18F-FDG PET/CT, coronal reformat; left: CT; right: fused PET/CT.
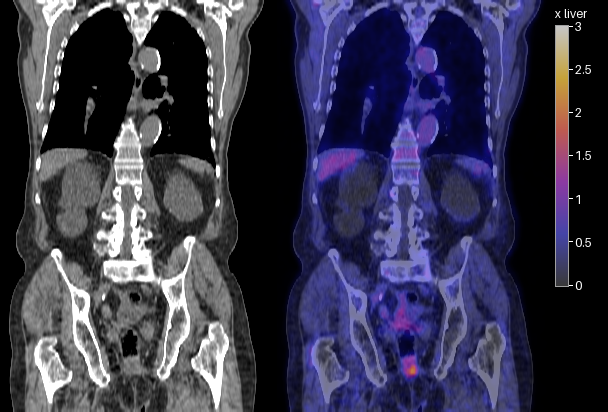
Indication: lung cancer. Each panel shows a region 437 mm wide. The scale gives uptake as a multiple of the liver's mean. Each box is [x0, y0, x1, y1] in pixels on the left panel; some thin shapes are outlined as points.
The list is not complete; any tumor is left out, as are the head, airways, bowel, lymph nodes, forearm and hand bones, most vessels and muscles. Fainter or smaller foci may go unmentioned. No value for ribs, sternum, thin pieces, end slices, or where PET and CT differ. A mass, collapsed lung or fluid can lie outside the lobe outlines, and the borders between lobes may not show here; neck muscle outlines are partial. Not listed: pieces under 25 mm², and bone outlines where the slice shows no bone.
The plane lies in the back part of the trunk.
| Structure | Location | Uptake |
|---|---|---|
| left kidney | [189, 187, 199, 205] | - |
| right kidney | [59, 209, 85, 227] | - |
| liver | [40, 150, 86, 180] | here 0.9 times the whole liver's mean |
| left lower lobe | [150, 69, 214, 164] and [143, 75, 164, 99] | mean uptake 0.3 times the liver's |
| right lower lobe | [42, 69, 133, 155] | mean uptake 0.3 times the liver's |
| left upper lobe | [146, 12, 206, 74] | mean uptake 0.3 times the liver's |
| right upper lobe | [61, 9, 131, 77] | mean uptake 0.3 times the liver's |
| spleen | [180, 159, 209, 171] | mean uptake 0.7 times the liver's |
| aorta | [140, 115, 161, 146] and [139, 47, 159, 71] | mean uptake 0.8 times the liver's |
| left deep back muscles | [152, 0, 155, 2] | - |
| left gluteus medius | [192, 243, 229, 320] | mean uptake 0.4 times the liver's |
| right gluteus medius | [25, 259, 58, 342] | mean uptake 0.4 times the liver's |
| left gluteus minimus | [185, 275, 203, 324] | mean uptake 0.3 times the liver's |
| right gluteus minimus | [59, 287, 71, 336] | - |
| left iliacus | [167, 253, 183, 277] | - |
| left psoas | [146, 178, 156, 214] | - |
| right iliopsoas | [64, 262, 88, 289] | mean uptake 0.4 times the liver's |
| right psoas | [105, 175, 112, 193] and [102, 203, 104, 208] | - |
| left ilium, acetabulum and ischium | outline 186,237 194,237 191,258 183,278 186,311 189,315 189,330 183,342 178,346 175,364 170,368 167,377 164,380 160,380 157,368 161,364 164,355 165,334 170,311 167,297 162,289 162,281 169,281 170,278 175,278 176,275 180,275 184,271 187,261 187,253 184,246 | mean uptake 0.3 times the liver's |
| right ilium, acetabulum and ischium | outline 52,250 58,250 60,253 62,267 70,283 87,293 89,300 88,324 98,346 103,370 106,375 109,375 107,386 99,386 98,383 92,380 86,359 75,345 72,330 72,297 66,281 56,267 51,255 | mean uptake 0.3 times the liver's |
| sacrum | [104, 259, 155, 280] | mean uptake 0.5 times the liver's |
| left clavicle | [198, 0, 205, 2] | - |
| left femur | [192, 325, 228, 408] | mean uptake 0.1 times the liver's |
| right femur | [34, 337, 71, 402] | mean uptake 0.2 times the liver's |
| left humerus | [227, 0, 243, 11] | - |
| right humerus | [37, 0, 52, 5] | - |
| left scapula | outline 206,0 221,0 221,2 222,3 224,3 224,5 225,6 227,6 228,11 229,12 231,12 231,15 229,16 229,18 227,18 226,19 226,30 225,31 225,40 224,41 224,65 225,66 225,80 224,81 224,86 223,87 223,90 221,94 221,111 222,112 222,114 221,115 221,118 219,118 219,115 218,114 218,112 220,108 220,97 222,93 222,84 224,80 224,75 225,74 225,69 224,68 224,62 223,61 223,59 224,58 224,56 223,55 223,41 222,40 222,34 220,30 219,25 218,24 216,24 216,22 214,21 214,19 213,18 211,18 211,16 210,15 206,15 206,12 204,11 204,6 203,5 203,3 205,3 206,2 | mean uptake 0.3 times the liver's |
| right scapula | outline 53,0 75,0 75,2 73,8 64,8 60,12 50,31 42,108 39,111 37,103 42,93 48,33 42,6 50,6 | mean uptake 0.5 times the liver's |
| vertebrae (parts of 11 levels) | [117, 0, 123, 5] and [144, 0, 167, 11] and [127, 3, 139, 8] and [130, 9, 152, 30] and [135, 34, 145, 43] and [129, 119, 131, 124] and [120, 128, 137, 139] and [115, 147, 142, 161] and [115, 165, 142, 183] and [113, 187, 120, 199] and [135, 187, 141, 199] and [102, 203, 123, 233] and [131, 203, 145, 230] and [97, 225, 122, 246] and [132, 225, 151, 246] and [94, 237, 118, 255] and [132, 240, 151, 255] | mean uptake 0.7 times the liver's |
| right ribs | [89, 3, 110, 15] and [124, 16, 129, 21] and [70, 25, 77, 33] and [61, 41, 66, 46] and [58, 53, 63, 58] and [55, 66, 60, 77] and [53, 81, 58, 93] and [50, 100, 53, 111] and [42, 125, 47, 139] and [36, 156, 39, 168] and [36, 194, 39, 202] | - |
| left ribs | [172, 6, 184, 15] and [152, 16, 156, 24] and [198, 28, 203, 40] and [206, 50, 210, 58] and [208, 66, 212, 77] and [207, 84, 212, 93] and [208, 97, 212, 108] and [209, 115, 212, 127] and [211, 137, 214, 149] and [216, 165, 219, 177] and [216, 200, 219, 205] | - |